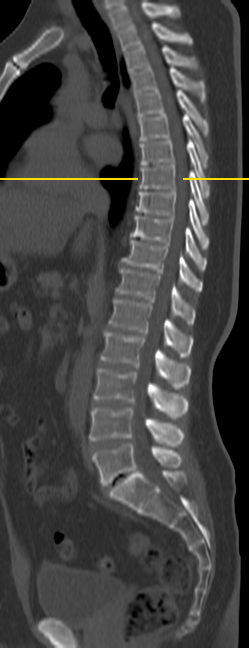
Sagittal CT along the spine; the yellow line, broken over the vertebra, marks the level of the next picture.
The line runs through the body of T8.
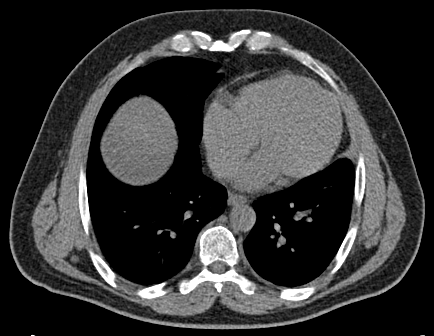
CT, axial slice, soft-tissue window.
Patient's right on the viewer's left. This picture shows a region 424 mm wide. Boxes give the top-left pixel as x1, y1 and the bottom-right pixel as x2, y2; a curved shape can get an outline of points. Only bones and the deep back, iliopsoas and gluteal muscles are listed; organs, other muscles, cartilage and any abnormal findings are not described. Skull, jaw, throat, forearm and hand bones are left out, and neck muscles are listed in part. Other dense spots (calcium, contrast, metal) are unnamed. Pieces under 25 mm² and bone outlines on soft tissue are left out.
Part of T7: x1=215 y1=283 x2=222 y2=290. T8 at x1=200 y1=226 x2=237 y2=265 and x1=180 y1=269 x2=254 y2=293. The left rib 5 is at x1=304 y1=57 x2=336 y2=87. The left rib 6 is at x1=355 y1=158 x2=363 y2=204. Left rib 7: outline 352,229 356,229 356,231 348,253 343,258 342,264 332,273 337,265 338,251 343,244 344,238. Left rib 8: x1=281 y1=288 x2=312 y2=299. Right rib 6 at x1=79 y1=172 x2=89 y2=234. Right rib 7: outline 92,254 100,258 108,266 114,275 115,287 99,273 93,262. Right rib 8 at x1=139 y1=283 x2=165 y2=297. Sternum at x1=208 y1=41 x2=235 y2=50. Left paraspinal muscles at x1=224 y1=285 x2=271 y2=310. Right paraspinal muscles: x1=164 y1=283 x2=214 y2=308.